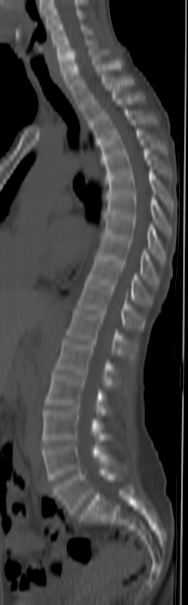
Sagittal CT following the curve of the spine, bone window.
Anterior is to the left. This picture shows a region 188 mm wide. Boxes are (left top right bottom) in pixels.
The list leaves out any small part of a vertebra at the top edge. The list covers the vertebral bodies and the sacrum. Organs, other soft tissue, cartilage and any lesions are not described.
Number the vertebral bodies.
[{"structure": "C2", "location": "(40 0 54 14) (only partly shown)"}, {"structure": "C3", "location": "(46 14 60 26)"}, {"structure": "C4", "location": "(52 30 66 44)"}, {"structure": "C5", "location": "(58 45 71 59)"}, {"structure": "C6", "location": "(60 58 75 71)"}, {"structure": "C7", "location": "(66 70 81 85)"}, {"structure": "T1", "location": "(74 88 91 104)"}, {"structure": "T2", "location": "(83 104 102 120)"}, {"structure": "T3", "location": "(93 120 114 139)"}, {"structure": "T4", "location": "(100 135 124 159)"}, {"structure": "T5", "location": "(106 158 131 179)"}, {"structure": "T6", "location": "(109 180 134 194)"}, {"structure": "T7", "location": "(108 195 135 214)"}, {"structure": "T8", "location": "(106 220 133 239)"}, {"structure": "T9", "location": "(98 240 129 264)"}, {"structure": "T10", "location": "(90 260 121 284)"}, {"structure": "T11", "location": "(78 285 111 310)"}, {"structure": "T12", "location": "(69 315 101 339)"}, {"structure": "L1", "location": "(58 345 92 374)"}, {"structure": "L2", "location": "(46 375 84 404)"}, {"structure": "L3", "location": "(42 410 78 439)"}, {"structure": "L4", "location": "(43 445 79 476)"}, {"structure": "L5", "location": "(54 475 91 510)"}, {"structure": "sacrum and coccyx", "location": "(79 490 163 594)"}]